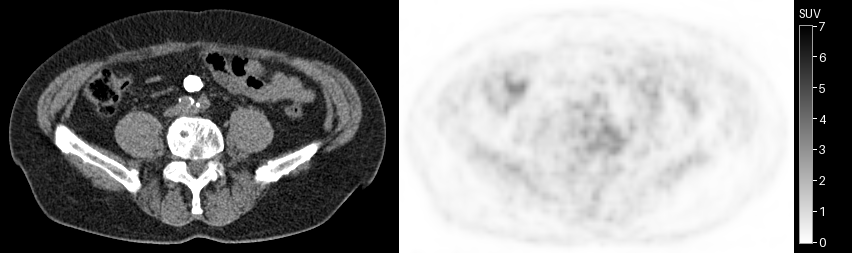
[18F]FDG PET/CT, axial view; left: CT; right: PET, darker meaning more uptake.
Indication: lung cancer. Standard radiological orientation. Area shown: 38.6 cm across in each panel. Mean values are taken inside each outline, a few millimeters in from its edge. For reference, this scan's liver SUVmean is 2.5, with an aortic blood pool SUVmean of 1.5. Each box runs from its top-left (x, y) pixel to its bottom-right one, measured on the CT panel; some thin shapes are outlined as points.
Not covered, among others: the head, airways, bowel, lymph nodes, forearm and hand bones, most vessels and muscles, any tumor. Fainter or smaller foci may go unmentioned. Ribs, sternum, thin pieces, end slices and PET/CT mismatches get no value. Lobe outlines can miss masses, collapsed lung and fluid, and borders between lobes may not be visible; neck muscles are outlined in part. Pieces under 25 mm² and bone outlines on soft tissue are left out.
Level of the iliac crests.
Left common iliac artery at (197, 96) to (210, 110). The right common iliac artery is at (178, 96) to (194, 107). The left common iliac vein is at (184, 108) to (196, 111). The right common iliac vein is at (169, 106) to (179, 115). Left deep back muscles, (204, 177) to (257, 222), SUVmean 0.7. The right deep back muscles are at (143, 179) to (190, 222), SUVmean 0.8. The right gluteus medius is at (64, 156) to (120, 192), SUVmean 0.8. Left psoas (229, 109) to (270, 151): SUVmean 0.9. The right psoas is at (115, 112) to (160, 156), SUVmean 0.9. Right iliacus: (104, 149) to (116, 156). Left ilium, outline (314, 142) (320, 144) (313, 155) (276, 181) (263, 184) (255, 179) (258, 168), SUVmean 1.3. Right ilium outline (57, 125) (68, 128) (103, 156) (124, 168) (133, 169) (140, 185) (136, 192) (131, 192) (99, 165) (84, 161) (71, 151) (61, 150) (55, 144): SUVmean 1.2. The vertebrae (parts of two levels) are at (167, 117) to (223, 159) and (163, 162) to (185, 176) and (209, 162) to (223, 175) and outline (178, 168) (185, 169) (195, 180) (209, 168) (217, 174) (216, 179) (204, 184) (197, 193) (200, 213) (192, 212) (192, 189) (185, 182) (169, 178), SUVmean 1.9.